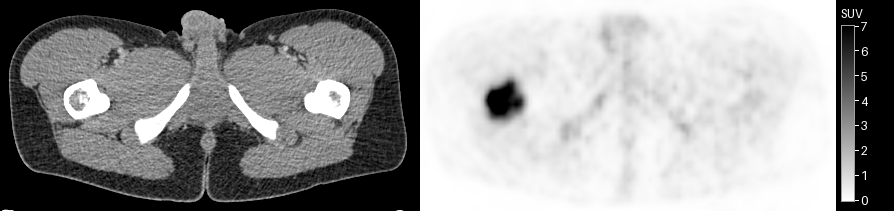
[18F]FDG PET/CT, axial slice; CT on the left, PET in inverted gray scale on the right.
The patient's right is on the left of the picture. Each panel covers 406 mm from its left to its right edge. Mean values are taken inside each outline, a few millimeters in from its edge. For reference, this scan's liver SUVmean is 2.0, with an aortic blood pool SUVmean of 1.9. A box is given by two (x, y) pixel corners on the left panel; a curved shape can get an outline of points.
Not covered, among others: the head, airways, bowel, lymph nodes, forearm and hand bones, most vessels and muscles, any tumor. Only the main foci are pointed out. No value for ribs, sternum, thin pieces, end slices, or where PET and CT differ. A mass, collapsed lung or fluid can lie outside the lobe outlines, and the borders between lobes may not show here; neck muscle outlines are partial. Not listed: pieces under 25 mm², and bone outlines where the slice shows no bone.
The slice passes through the pelvis.
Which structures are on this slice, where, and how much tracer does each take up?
[{"structure": "left gluteus maximus", "location": "(244, 129)-(349, 177)", "uptake": "SUVmean 0.5"}, {"structure": "right gluteus maximus", "location": "(58, 131)-(171, 176)", "uptake": "SUVmean 0.6"}, {"structure": "left inferior pubic (ischiopubic) ramus and ischium", "location": "outline (229, 84) (255, 114) (264, 120) (276, 121) (274, 137) (264, 136) (253, 127) (230, 97)", "uptake": "SUVmean 1.5"}, {"structure": "right inferior pubic (ischiopubic) ramus and ischium", "location": "outline (186, 84) (188, 96) (162, 130) (143, 142) (135, 128) (137, 121) (148, 120) (165, 111)", "uptake": "SUVmean 1.6"}, {"structure": "left femur", "location": "(305, 79)-(349, 118)", "uptake": "SUVmean 1.0"}, {"structure": "right femur", "location": "(64, 79)-(108, 118)", "uptake": "no mean, as the focus overlaps it"}]
Focal uptake in the right femur, at (65, 81)-(102, 118): peak above SUV 7, the top of the scale.